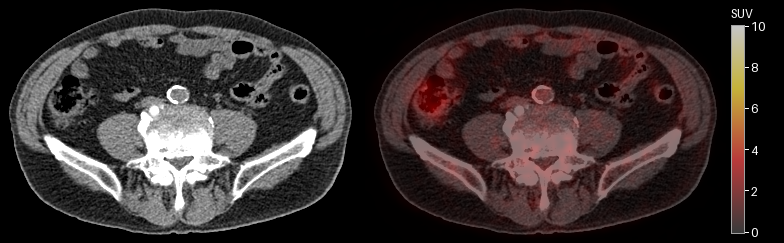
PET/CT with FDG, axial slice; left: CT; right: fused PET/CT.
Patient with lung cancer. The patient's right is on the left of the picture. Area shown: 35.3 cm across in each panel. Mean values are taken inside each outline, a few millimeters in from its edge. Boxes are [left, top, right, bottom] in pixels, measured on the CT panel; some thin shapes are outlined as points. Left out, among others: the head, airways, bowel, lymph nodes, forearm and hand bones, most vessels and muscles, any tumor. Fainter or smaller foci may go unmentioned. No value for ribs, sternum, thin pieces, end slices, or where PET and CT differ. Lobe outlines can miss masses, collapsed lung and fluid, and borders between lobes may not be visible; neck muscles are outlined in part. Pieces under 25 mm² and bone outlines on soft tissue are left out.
Lower abdomen, at the iliac crests.
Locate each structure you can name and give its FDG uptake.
Aorta at [171, 87, 184, 100]. Left common iliac artery: [182, 92, 187, 100]. Left deep back muscles [187, 184, 227, 222]: SUVmean 0.6. The right deep back muscles are at [127, 181, 173, 222], SUVmean 0.8. Left gluteus medius [251, 162, 300, 189]: SUVmean 0.5. The right gluteus medius is at [59, 164, 101, 192], SUVmean 0.6. Left psoas, [213, 110, 253, 152], SUVmean 0.8. Right psoas, [99, 113, 141, 157], SUVmean 0.8. Left ilium, outline 310,127 315,129 315,138 306,155 297,155 268,169 233,200 234,179 240,166 286,146, SUVmean 0.9. Right ilium outline 75,150 112,170 121,186 118,200 95,178 62,160: SUVmean 1.1. Vertebrae (parts of two levels) [150, 107, 158, 114] and outline 142,113 150,118 144,130 147,136 161,139 168,133 183,132 186,135 203,129 209,135 210,151 229,159 216,168 186,170 181,183 181,208 174,206 176,179 170,169 150,172 148,177 143,169 127,166 127,162 143,158 148,152 148,138 139,131 and [151, 172, 172, 185] and [187, 172, 204, 183]: SUVmean 1.3.